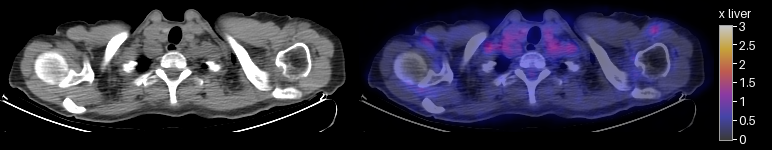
FDG PET/CT, axial slice; CT on the left, PET fused with CT on the right.
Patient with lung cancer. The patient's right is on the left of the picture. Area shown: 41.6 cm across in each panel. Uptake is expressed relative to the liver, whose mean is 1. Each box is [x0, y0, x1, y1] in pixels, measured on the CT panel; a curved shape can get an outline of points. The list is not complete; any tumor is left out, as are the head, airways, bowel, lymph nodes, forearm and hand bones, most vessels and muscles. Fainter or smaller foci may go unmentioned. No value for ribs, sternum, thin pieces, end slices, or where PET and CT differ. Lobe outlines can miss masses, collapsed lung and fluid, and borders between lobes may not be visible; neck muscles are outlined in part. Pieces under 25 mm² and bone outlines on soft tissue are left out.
Lower neck and top of the chest.
Anatomy and uptake:
Left lobe of the thyroid: [180, 25, 188, 33]
Right lobe of the thyroid: [162, 25, 172, 35]
Left paraspinal muscles: [178, 81, 199, 100]; about 0.4 x liver
Right paraspinal muscles: [146, 82, 167, 99]; about 0.3 x liver
Left clavicle: outline 234,43 257,68 268,74 268,89 258,87 249,79; about 0.3 x liver
Right clavicle: [105, 33, 125, 62]
Left humerus: [276, 43, 310, 80]; about 0.1 x liver
Right humerus: [35, 51, 69, 85]; about 0.2 x liver
Left scapula: [273, 87, 299, 97]
Right scapula: [58, 63, 93, 86] and [63, 98, 83, 112]; about 0.3 x liver
Vertebrae (parts of two levels): [161, 52, 185, 67] and outline 186,70 189,70 190,73 176,85 174,90 175,102 172,103 167,83 156,72 163,73 169,80 173,81 and [144, 76, 156, 85] and [194, 78, 202, 84]; about 0.6 x liver
Right ribs: [123, 62, 136, 71] and [135, 70, 154, 84]
Left rib: [206, 62, 219, 71]